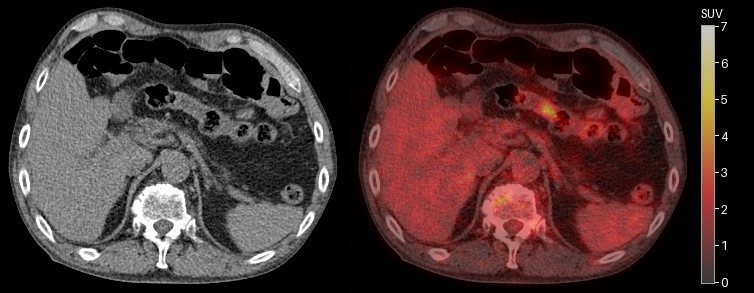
FDG PET/CT, axial slice; left: CT; right: fused PET/CT.
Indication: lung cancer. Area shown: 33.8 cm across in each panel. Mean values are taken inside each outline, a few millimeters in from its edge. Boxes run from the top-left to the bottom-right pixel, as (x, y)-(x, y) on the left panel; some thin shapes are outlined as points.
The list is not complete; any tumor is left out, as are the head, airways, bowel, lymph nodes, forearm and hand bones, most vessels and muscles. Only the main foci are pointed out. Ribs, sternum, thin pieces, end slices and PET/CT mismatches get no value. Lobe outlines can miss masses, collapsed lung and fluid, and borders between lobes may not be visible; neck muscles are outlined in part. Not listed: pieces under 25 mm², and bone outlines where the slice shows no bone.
The slice passes through the abdomen.
Structures:
- Left adrenal gland: (201, 168)-(217, 189)
- Liver: (27, 59)-(151, 241); SUVmean about 2.0
- Pancreas: (138, 118)-(176, 137) and (192, 139)-(200, 146); SUVmean about 1.9, similar to the liver
- Spleen: (227, 202)-(302, 250); SUVmean about 2.0, similar to the liver
- Aorta: (161, 150)-(189, 181); SUVmean about 1.8, similar to the liver
- Inferior vena cava: (124, 156)-(145, 175); SUVmean about 1.6, below the liver
- Portal and splenic vein: outline (123, 133) (132, 138) (142, 136) (145, 140) (112, 150) (97, 158) (98, 151) (110, 139) and (178, 131)-(199, 157) and (234, 191)-(253, 201); SUVmean about 1.4, below the liver
- Left deep back muscles: (169, 247)-(231, 274); SUVmean about 0.9
- Right deep back muscles: (103, 242)-(156, 269); SUVmean about 0.9
- Vertebrae (parts of two levels): (134, 184)-(188, 235) and (147, 236)-(168, 267); SUVmean about 2.4
- Right ribs: (37, 68)-(48, 90) and (20, 124)-(29, 146) and (20, 170)-(28, 193) and (35, 214)-(52, 240) and (134, 220)-(139, 229) and (78, 248)-(97, 260)
- Left ribs: (292, 79)-(299, 87) and (314, 122)-(322, 140) and (320, 167)-(328, 190) and (298, 211)-(314, 235) and (186, 220)-(194, 233) and (247, 250)-(274, 263)
There is increased uptake outside the named organs at (194, 106)-(202, 112) (peak SUV 4.6 in this picture).